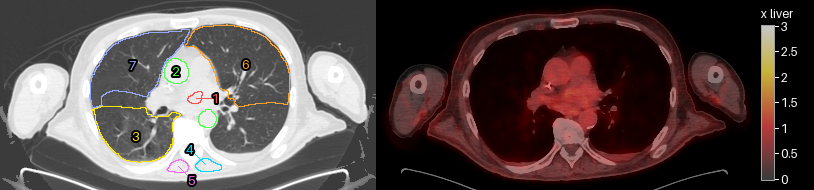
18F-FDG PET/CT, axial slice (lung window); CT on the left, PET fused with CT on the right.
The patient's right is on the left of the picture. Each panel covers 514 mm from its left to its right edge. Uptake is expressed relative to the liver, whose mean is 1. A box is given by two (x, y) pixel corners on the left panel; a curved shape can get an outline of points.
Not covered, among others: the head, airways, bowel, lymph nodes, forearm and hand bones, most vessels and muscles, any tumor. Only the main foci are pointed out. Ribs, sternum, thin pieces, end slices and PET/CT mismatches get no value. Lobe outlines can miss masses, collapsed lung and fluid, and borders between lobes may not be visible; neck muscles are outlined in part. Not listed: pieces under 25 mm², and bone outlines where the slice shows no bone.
Thoracic level.
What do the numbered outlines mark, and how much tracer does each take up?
1: left atrium
2: aorta, mean uptake 0.9 times the liver's
3: right lower lobe, mean uptake 0.2 times the liver's
4: left deep back muscles, mean uptake 0.5 times the liver's
5: right deep back muscles, mean uptake 0.5 times the liver's
6: left upper lobe, mean uptake 0.1 times the liver's
7: right upper lobe, mean uptake 0.1 times the liver's
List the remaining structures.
Left lower lobe: (210, 103)-(287, 157); mean uptake 0.3 times the liver's
Right middle lobe: (102, 91)-(146, 107)
Pulmonary artery: (190, 56)-(210, 83) and (150, 96)-(167, 106); mean uptake 0.9 times the liver's
Left humerus: (328, 66)-(343, 82); mean uptake 0.2 times the liver's
Right humerus: (30, 74)-(46, 93); mean uptake 0.3 times the liver's
Left scapula: (273, 145)-(285, 157)
Sternum: (171, 18)-(198, 27)
Vertebrae (parts of two levels): (184, 122)-(203, 143) and (180, 147)-(187, 154) and (195, 148)-(202, 154) and (182, 153)-(201, 167)
Right ribs: (118, 27)-(136, 38) and (93, 49)-(103, 65) and (82, 80)-(88, 95) and (87, 113)-(97, 137) and outline (175, 140) (179, 144) (179, 149) (163, 167) (147, 172) (135, 172) (126, 167) (146, 167) (157, 162) (173, 148)
Left ribs: (237, 21)-(259, 30) and (279, 46)-(290, 63) and (290, 87)-(295, 105) and (271, 126)-(287, 149) and outline (205, 139) (212, 151) (233, 162) (234, 165) (232, 163) (227, 164) (215, 159) (203, 148) (202, 145)